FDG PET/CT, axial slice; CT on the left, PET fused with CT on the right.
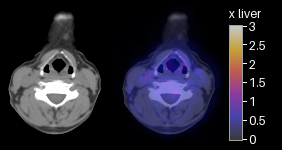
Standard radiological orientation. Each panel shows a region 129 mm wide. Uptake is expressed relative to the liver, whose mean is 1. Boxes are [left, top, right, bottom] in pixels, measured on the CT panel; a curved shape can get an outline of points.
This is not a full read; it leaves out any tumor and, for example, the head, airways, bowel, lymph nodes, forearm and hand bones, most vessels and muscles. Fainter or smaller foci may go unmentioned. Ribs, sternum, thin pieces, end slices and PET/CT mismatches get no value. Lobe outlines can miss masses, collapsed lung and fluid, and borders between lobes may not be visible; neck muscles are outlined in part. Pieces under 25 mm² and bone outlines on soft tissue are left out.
The slice passes through the middle of the neck.
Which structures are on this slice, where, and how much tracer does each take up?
Cervical vertebra: [35, 82, 77, 107]